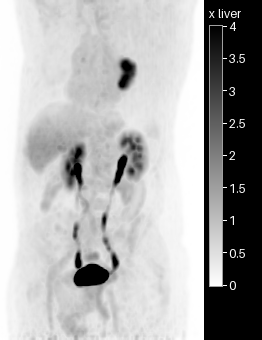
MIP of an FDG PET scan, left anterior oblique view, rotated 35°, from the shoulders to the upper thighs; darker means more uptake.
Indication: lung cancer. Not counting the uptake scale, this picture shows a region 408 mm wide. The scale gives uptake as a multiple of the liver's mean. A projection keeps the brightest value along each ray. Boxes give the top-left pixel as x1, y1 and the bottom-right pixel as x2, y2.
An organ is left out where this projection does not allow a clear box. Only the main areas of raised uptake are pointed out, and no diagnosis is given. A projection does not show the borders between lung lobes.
| Structure | Location | Uptake |
|---|---|---|
| liver | x1=23 y1=114 x2=105 y2=185 | projected value about 1.2 x the liver's mean |
| left kidney | x1=111 y1=132 x2=147 y2=190 | peak over 4 x liver, where the scale ends |
| right kidney | x1=57 y1=139 x2=88 y2=195 | peak over 4 x liver, where the scale ends |
| urinary bladder | x1=70 y1=254 x2=120 y2=293 | peak over 4 x liver, where the scale ends |
An area of increased uptake lies in the left lung field, in or next to the left lower lobe, covering x1=116 y1=58 x2=137 y2=90; peak over 4 x liver, where the scale ends.
Further areas of uptake project over the abdomen or pelvis at x1=74 y1=249 x2=83 y2=269, x1=100 y1=212 x2=107 y2=230, x1=72 y1=224 x2=79 y2=240, x1=102 y1=237 x2=111 y2=250 and x1=111 y1=252 x2=118 y2=259; brightest of these: peak over 4 x liver, where the scale ends.